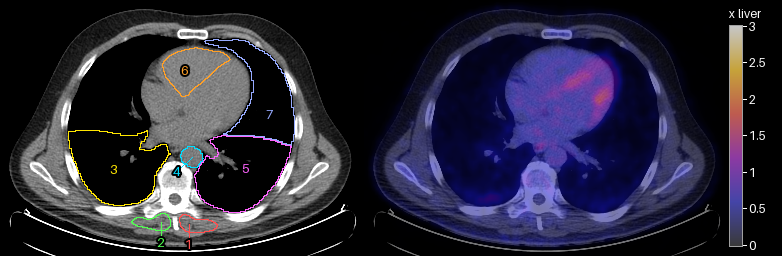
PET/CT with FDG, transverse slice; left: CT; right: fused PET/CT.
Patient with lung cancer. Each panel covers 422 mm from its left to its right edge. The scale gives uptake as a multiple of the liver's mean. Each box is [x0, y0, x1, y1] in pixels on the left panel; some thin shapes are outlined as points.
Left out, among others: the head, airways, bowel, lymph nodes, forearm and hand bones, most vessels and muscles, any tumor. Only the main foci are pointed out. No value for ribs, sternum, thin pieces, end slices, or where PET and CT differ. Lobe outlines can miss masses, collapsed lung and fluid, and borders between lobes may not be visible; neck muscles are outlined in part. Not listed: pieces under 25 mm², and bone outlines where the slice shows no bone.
Thoracic level.
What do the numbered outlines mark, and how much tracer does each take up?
1: left deep back muscles, mean uptake 0.3 times the liver's
2: right deep back muscles, mean uptake 0.4 times the liver's
3: right lower lobe, mean uptake 0.4 times the liver's
4: aorta, mean uptake 0.7 times the liver's
5: left lower lobe, mean uptake 0.4 times the liver's
6: right ventricle, mean uptake 0.6 times the liver's
7: left upper lobe, mean uptake 0.2 times the liver's
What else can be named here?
Right middle lobe: [68, 35, 182, 134]; mean uptake 0.2 times the liver's
Myocardium: outline 230,60 246,67 251,88 240,115 230,125 220,127 218,123 234,109 241,96 243,86 240,75 231,70 209,92 189,95; mean uptake 1.2 times the liver's
Left atrium: [155, 110, 217, 144]; mean uptake 0.7 times the liver's
Right atrium: [140, 75, 181, 119]; mean uptake 0.7 times the liver's
Left ventricle: [188, 71, 242, 122]; mean uptake 0.8 times the liver's
Left scapula: outline 319,162 326,163 327,167 297,190 290,193 308,178 314,166
Right scapula: outline 33,161 41,164 53,181 67,193 64,193 35,172 30,166 30,163
Sternum: [177, 29, 207, 39]
Vertebrae (parts of two levels): [145, 163, 200, 217] and [173, 217, 177, 228]; mean uptake 0.6 times the liver's
Right ribs: [79, 57, 93, 76] and [62, 103, 70, 127] and [66, 155, 79, 184] and [149, 189, 158, 200] and [96, 206, 133, 214]
Left ribs: [286, 72, 295, 94] and [295, 117, 301, 139] and [277, 159, 293, 190] and [191, 190, 198, 200] and [226, 204, 264, 221]